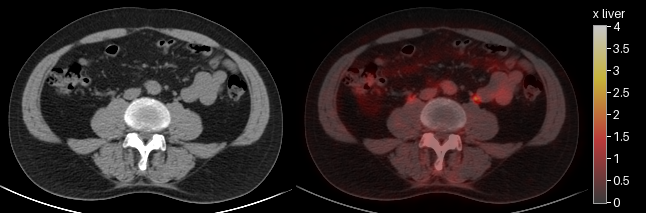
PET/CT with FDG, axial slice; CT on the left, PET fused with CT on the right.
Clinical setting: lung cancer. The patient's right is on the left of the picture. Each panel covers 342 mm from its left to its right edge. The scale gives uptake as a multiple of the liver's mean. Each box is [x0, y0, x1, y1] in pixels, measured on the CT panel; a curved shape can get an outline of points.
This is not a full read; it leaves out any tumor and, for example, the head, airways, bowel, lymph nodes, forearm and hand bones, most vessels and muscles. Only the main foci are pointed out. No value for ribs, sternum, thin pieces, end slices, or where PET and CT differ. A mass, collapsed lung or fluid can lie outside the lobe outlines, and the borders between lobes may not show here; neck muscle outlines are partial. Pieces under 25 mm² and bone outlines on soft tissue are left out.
Abdomen.
Outlined structures:
- Aorta: [148, 81, 161, 93]
- IVC: [125, 88, 140, 98]
- Left paraspinal muscles: [150, 148, 193, 183]; about 0.4 x liver
- Right paraspinal muscles: [95, 146, 136, 180]; about 0.4 x liver
- Left psoas muscle: [170, 103, 199, 139]; about 0.3 x liver
- Right psoas muscle: [94, 99, 124, 136]; about 0.4 x liver
- Vertebrae (parts of two levels): [125, 99, 169, 126] and [123, 133, 135, 146] and [154, 135, 165, 149] and outline 135,138 144,147 152,140 156,140 158,143 157,148 148,152 144,169 139,167 142,157 139,150 131,145